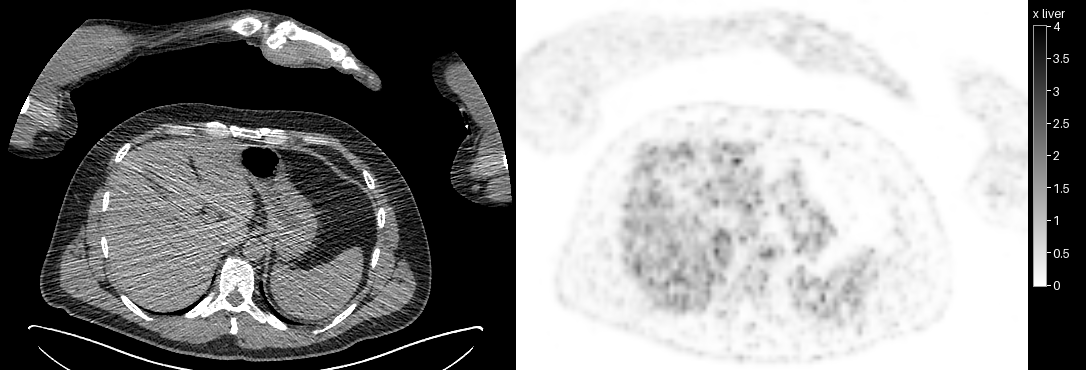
PET/CT with FDG, transverse slice; CT on the left, PET in inverted gray scale on the right.
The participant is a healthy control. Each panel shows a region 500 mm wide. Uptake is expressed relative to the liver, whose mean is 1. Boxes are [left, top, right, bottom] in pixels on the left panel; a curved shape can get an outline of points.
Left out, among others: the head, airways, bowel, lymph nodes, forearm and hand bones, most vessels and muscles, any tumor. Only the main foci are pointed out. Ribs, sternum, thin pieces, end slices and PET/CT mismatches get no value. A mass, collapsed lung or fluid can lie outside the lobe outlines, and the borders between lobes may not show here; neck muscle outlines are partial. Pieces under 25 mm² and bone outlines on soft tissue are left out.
Lower chest and upper abdomen.
Outlined structures:
Liver: [106, 140, 257, 309]; here 0.9 times the whole liver's mean
Lower lobe of the left lung: [259, 282, 301, 324]
Lower lobe of the right lung: [161, 295, 203, 314]
Spleen: [270, 247, 361, 318]; about 0.8 x liver
Stomach with its contents: [242, 146, 317, 263]; about 0.6 x liver
Aorta: [242, 239, 264, 261]; about 1.3 x liver
IVC: [219, 238, 229, 245]
Portal or splenic vein: [206, 210, 212, 215]
Left paraspinal muscles: [238, 314, 287, 346]; about 0.1 x liver
Right paraspinal muscles: [171, 313, 228, 336]; about 0.2 x liver
Sternum: [234, 127, 260, 138]
Vertebrae (parts of two levels): outline 228,257 247,262 253,270 250,300 265,316 263,323 247,310 223,307 201,316 204,308 220,295 221,270 and [231, 319, 236, 333]; about 0.7 x liver
Right ribs: [117, 144, 130, 161] and [103, 191, 108, 210] and [101, 237, 106, 256] and [186, 293, 214, 317] and [121, 294, 151, 320]
Left ribs: [363, 170, 373, 187] and [378, 208, 384, 226] and [372, 248, 379, 266] and [314, 304, 356, 333] and [264, 313, 287, 329]